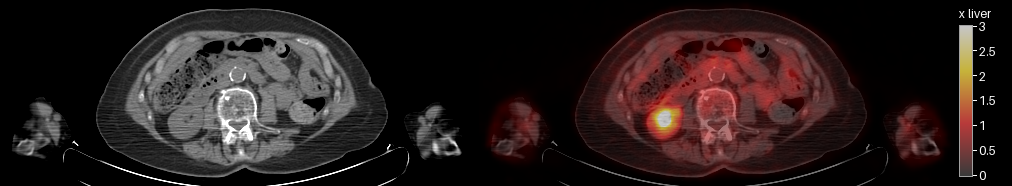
PET/CT with FDG, transverse slice; left: CT; right: fused PET/CT.
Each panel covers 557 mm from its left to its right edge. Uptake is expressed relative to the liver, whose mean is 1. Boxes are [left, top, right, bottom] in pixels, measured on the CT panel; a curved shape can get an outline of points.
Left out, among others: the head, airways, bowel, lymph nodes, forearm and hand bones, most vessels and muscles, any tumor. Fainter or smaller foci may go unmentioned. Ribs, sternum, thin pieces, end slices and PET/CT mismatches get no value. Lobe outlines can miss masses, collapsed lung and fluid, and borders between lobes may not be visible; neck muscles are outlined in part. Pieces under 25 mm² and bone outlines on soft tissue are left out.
Abdominal level.
Right kidney, [167, 106, 201, 138], mean uptake 1.9 times the liver's. The stomach is at [227, 38, 264, 57], mean uptake 0.6 times the liver's. Aorta at [229, 67, 246, 82]. The inferior vena cava is at [216, 78, 229, 88]. The left deep back muscles are at [246, 135, 288, 161], mean uptake 0.3 times the liver's. The right deep back muscles are at [187, 142, 235, 164], mean uptake 0.4 times the liver's. Left psoas, [261, 93, 274, 123], mean uptake 0.3 times the liver's. Right psoas: [203, 103, 214, 130]. The vertebrae (parts of two levels) are at [218, 89, 277, 143] and [242, 133, 249, 139] and [228, 134, 234, 143], mean uptake 0.7 times the liver's. Right rib at [139, 93, 142, 99].
On PET there is increased uptake at [176, 109, 194, 128], in or next to the right kidney (peak above 3 times the liver's mean, the top of the scale).